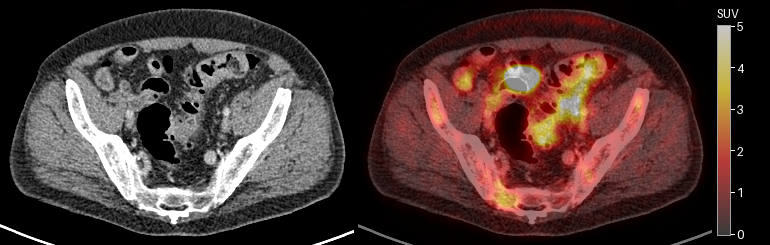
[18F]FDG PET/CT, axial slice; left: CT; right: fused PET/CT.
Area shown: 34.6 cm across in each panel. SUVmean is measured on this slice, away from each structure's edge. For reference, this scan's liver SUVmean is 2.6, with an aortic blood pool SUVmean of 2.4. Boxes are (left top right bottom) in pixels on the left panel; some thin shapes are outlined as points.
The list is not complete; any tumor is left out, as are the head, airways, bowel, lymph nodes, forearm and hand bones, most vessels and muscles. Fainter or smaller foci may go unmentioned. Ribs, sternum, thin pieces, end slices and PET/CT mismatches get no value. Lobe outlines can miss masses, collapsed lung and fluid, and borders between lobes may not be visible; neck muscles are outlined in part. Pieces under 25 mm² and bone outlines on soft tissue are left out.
Pelvic level.
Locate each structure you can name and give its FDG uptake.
[{"structure": "left iliac artery", "location": "(223 107 230 115)"}, {"structure": "right iliac artery", "location": "(126 110 133 116)"}, {"structure": "left iliac vein", "location": "(222 116 230 130)"}, {"structure": "right iliac vein", "location": "(126 117 133 127)"}, {"structure": "left gluteus maximus", "location": "outline 308,171 318,171 319,177 304,189 260,198 238,209 225,210 254,188", "uptake": "SUVmean about 0.6"}, {"structure": "right gluteus maximus", "location": "outline 35,165 87,179 124,199 125,209 105,206 51,186 37,177", "uptake": "SUVmean about 0.5"}, {"structure": "left gluteus medius", "location": "(255 101 327 178)", "uptake": "SUVmean about 0.7"}, {"structure": "right gluteus medius", "location": "(28 93 102 173)", "uptake": "SUVmean about 0.8"}, {"structure": "left gluteus minimus", "location": "outline 297,94 310,97 298,126 287,140 268,147 285,124 292,99", "uptake": "SUVmean about 0.8"}, {"structure": "right gluteus minimus", "location": "outline 52,85 61,87 68,115 90,147 78,143 58,121 49,103", "uptake": "SUVmean about 0.8"}, {"structure": "left iliopsoas", "location": "(231 74 290 133)", "uptake": "SUVmean about 1.0"}, {"structure": "right iliopsoas", "location": "(71 71 125 132)", "uptake": "SUVmean about 0.9"}, {"structure": "left ilium", "location": "outline 280,88 290,91 281,129 265,145 227,198 219,201 220,178 226,158 240,139 265,120", "uptake": "SUVmean about 1.6"}, {"structure": "right ilium", "location": "outline 68,79 79,88 91,121 100,130 121,139 131,178 124,195 109,177 94,145 72,120 66,96", "uptake": "SUVmean about 1.4"}, {"structure": "sacrum", "location": "outline 125,147 141,171 141,183 149,190 178,188 202,193 217,180 215,171 222,162 216,194 218,201 207,210 189,210 185,217 179,215 174,221 176,223 172,223 167,213 160,215 156,210 140,209 139,202 131,197 132,178", "uptake": "SUVmean about 1.9"}]
There is also increased uptake at (146 66 181 91) and (201 65 233 117) (brightest of these: peak over SUV 5, where the scale ends).